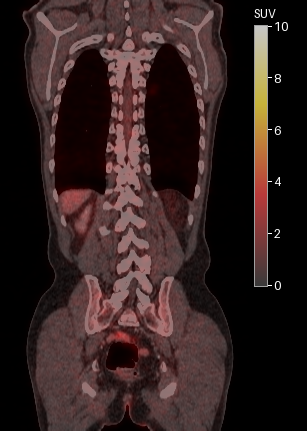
FDG PET/CT, coronal slice; PET fused with CT.
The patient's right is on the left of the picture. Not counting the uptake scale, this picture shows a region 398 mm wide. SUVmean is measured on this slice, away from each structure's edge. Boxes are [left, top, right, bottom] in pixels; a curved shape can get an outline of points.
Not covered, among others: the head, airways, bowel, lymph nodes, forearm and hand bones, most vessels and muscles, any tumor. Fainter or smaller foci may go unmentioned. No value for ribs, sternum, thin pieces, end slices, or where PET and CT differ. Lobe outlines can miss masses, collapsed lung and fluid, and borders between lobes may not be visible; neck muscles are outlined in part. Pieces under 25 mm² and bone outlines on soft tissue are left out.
The plane lies in the back part of the trunk.
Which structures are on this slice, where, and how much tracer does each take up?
| Structure | Location | Uptake |
|---|---|---|
| right kidney | [74, 206, 90, 229] | - |
| liver | [60, 189, 90, 213] | SUVmean 2.0 |
| left lower lobe | [144, 58, 198, 198] | SUVmean 0.4, well below the liver |
| right lower lobe | [55, 64, 111, 192] | SUVmean 0.5, well below the liver |
| left upper lobe | [156, 47, 179, 59] | - |
| right upper lobe | [73, 51, 102, 70] | - |
| left deep back muscles | [139, 191, 165, 278] and [130, 0, 148, 48] | SUVmean 0.8 |
| right deep back muscles | [105, 0, 125, 48] and [104, 244, 120, 267] and [104, 272, 114, 280] | SUVmean 0.7 |
| left gluteus maximus | [145, 311, 222, 430] | SUVmean 0.6 |
| right gluteus maximus | [37, 307, 111, 430] | SUVmean 0.6 |
| left gluteus medius | [170, 281, 189, 333] | SUVmean 0.8 |
| right gluteus medius | [68, 279, 88, 333] | SUVmean 0.8 |
| left ilium | [158, 277, 172, 334] | SUVmean 1.6 |
| left ischium | [161, 382, 175, 398] | - |
| left hip bone | [161, 362, 166, 370] | - |
| right ilium | [85, 275, 100, 333] | SUVmean 1.4 |
| right ischium | [82, 384, 94, 396] | - |
| right hip bone | [92, 362, 94, 370] | - |
| sacrum | [96, 298, 120, 331] and [137, 302, 160, 331] and [118, 311, 138, 325] | SUVmean 1.3 |
| left scapula | outline 208,11 211,11 212,14 209,20 199,28 197,34 206,69 206,87 204,87 204,62 197,48 196,36 191,27 173,19 196,26 203,20 | - |
| right scapula | outline 38,11 43,13 56,30 70,28 74,22 77,22 75,27 58,37 50,69 48,98 46,96 46,84 56,39 49,28 38,20 | SUVmean 0.9 |
| vertebrae (parts of 18 levels) | [123, 2, 127, 6] and [125, 13, 128, 20] and [125, 26, 130, 36] and [142, 32, 149, 42] and [107, 34, 112, 40] and [123, 39, 133, 50] and [110, 49, 147, 65] and [113, 64, 125, 78] and [131, 64, 143, 78] and [117, 75, 122, 87] and [132, 75, 138, 87] and [118, 96, 121, 104] and [132, 96, 136, 104] and [132, 111, 136, 121] and [118, 114, 121, 119] and [116, 126, 122, 143] and [132, 126, 138, 140] and [127, 141, 139, 164] and [114, 142, 125, 164] and [113, 165, 139, 183] and [115, 178, 138, 205] and [135, 178, 139, 188] and [114, 197, 119, 209] and [139, 199, 141, 205] and [103, 202, 109, 209] and [120, 208, 139, 229] and [115, 219, 119, 229] and [140, 219, 144, 226] and [99, 227, 106, 233] and [120, 229, 142, 250] and [143, 240, 147, 246] and [118, 244, 120, 252] and [120, 251, 147, 271] and [145, 257, 150, 273] and [116, 264, 119, 273] and [118, 272, 147, 289] and [113, 281, 117, 289] and [148, 283, 152, 291] and [137, 289, 145, 301] and [116, 290, 127, 299] | SUVmean 1.1 |
| right ribs | outline 92,36 100,36 98,42 84,44 70,53 70,49 74,43 and [100, 49, 109, 59] and [65, 60, 73, 70] and [108, 62, 114, 70] and [109, 75, 115, 85] and [58, 79, 64, 89] and [112, 92, 117, 102] and [54, 96, 59, 106] and [111, 107, 116, 117] and [51, 114, 56, 125] and [109, 124, 114, 132] and [50, 135, 54, 145] and [106, 142, 113, 151] and [49, 159, 53, 171] and [106, 163, 111, 171] and [53, 189, 57, 201] and [60, 216, 66, 224] | - |
| left ribs | [150, 34, 162, 42] and [177, 45, 188, 55] and [148, 49, 155, 59] and [143, 64, 149, 70] and [187, 66, 195, 76] and [139, 77, 145, 85] and [194, 84, 200, 95] and [139, 92, 144, 102] and [197, 99, 202, 111] and [138, 107, 143, 117] and [200, 116, 203, 128] and [139, 124, 144, 134] and [199, 137, 203, 147] and [142, 144, 148, 153] and [198, 159, 202, 171] and [144, 163, 149, 173] and [194, 184, 199, 196] and [189, 216, 191, 224] | - |